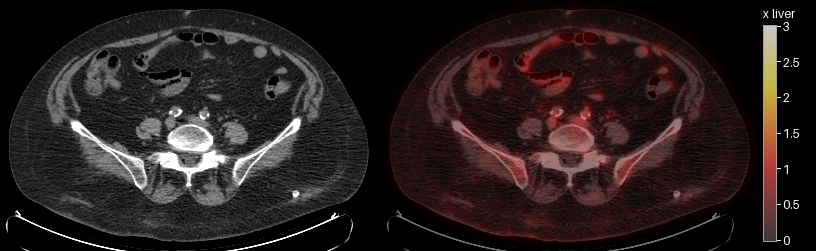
[18F]FDG PET/CT, axial slice; left: CT; right: fused PET/CT.
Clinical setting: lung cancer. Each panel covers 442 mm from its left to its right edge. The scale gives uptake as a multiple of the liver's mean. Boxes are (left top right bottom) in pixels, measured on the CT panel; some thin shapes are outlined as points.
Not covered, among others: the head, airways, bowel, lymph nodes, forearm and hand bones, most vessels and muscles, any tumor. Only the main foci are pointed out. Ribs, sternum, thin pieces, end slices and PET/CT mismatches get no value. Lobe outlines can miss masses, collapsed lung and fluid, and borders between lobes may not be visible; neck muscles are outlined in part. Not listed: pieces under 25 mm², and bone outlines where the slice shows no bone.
Level of the iliac crests.
The left common iliac artery is at (199 110 208 119). Right iliac artery: (169 107 181 116). The left iliac vein is at (187 115 208 127). Right common iliac vein at (165 117 174 128). The left deep back muscles are at (195 174 232 204), mean uptake 0.2 times the liver's. Right deep back muscles, (148 170 183 201), mean uptake 0.2 times the liver's. Left gluteus medius, (250 136 297 174), mean uptake 0.3 times the liver's. Right gluteus medius, outline 77,138 86,139 109,154 127,171 129,180 124,180 91,162 78,146, mean uptake 0.3 times the liver's. The left psoas is at (224 123 245 144), mean uptake 0.3 times the liver's. The right psoas is at (138 119 160 138), mean uptake 0.3 times the liver's. Right iliacus at (118 146 125 150). Left ilium outline 297,118 297,130 266,152 249,168 242,181 236,184 233,178 236,162 272,142: mean uptake 0.6 times the liver's. Right ilium, outline 71,121 77,121 108,147 141,160 146,177 145,186 138,187 130,172 112,154 74,130, mean uptake 0.6 times the liver's. Sacrum at (148 152 176 163) and (204 153 227 162). Vertebra: (169 125 212 150) and outline 170,161 176,161 179,167 186,169 196,169 204,161 217,164 191,173 190,184 187,185 185,172 164,165.